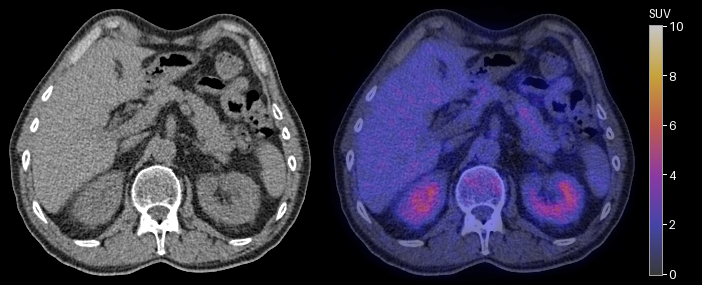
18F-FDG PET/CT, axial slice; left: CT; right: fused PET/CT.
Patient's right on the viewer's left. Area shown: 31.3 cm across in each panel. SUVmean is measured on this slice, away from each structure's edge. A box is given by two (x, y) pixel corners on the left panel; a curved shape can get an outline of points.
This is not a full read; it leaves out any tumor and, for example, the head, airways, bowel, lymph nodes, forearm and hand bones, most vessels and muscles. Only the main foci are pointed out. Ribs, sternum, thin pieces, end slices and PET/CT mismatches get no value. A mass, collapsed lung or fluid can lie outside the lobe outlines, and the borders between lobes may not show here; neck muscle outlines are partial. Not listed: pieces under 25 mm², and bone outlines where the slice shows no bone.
Abdomen.
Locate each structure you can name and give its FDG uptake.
Structures:
Left adrenal: (192, 142)-(205, 151)
Left kidney: (197, 172)-(259, 224); mean SUV 3.4
Right kidney: (71, 171)-(122, 224); mean SUV 3.5
Liver: (32, 39)-(153, 211); mean SUV 2.0
Pancreas: outline (163, 83) (195, 94) (215, 111) (231, 142) (230, 150) (225, 154) (227, 159) (220, 158) (215, 150) (208, 150) (200, 141) (196, 126) (192, 124) (194, 112) (185, 99) (169, 99) (159, 107) (146, 107) (148, 97); mean SUV 2.1
Spleen: (257, 143)-(285, 196); mean SUV 1.7
Stomach with its contents: (143, 51)-(199, 88); mean SUV 0.9
Aorta: (151, 139)-(176, 161); mean SUV 1.8
IVC: (122, 134)-(142, 150)
Portal or splenic vein: (114, 106)-(158, 133) and (179, 103)-(190, 115); mean SUV 1.7
Left paraspinal muscles: (168, 228)-(227, 261); mean SUV 0.9
Right paraspinal muscles: (86, 233)-(153, 261); mean SUV 1.0
Left psoas muscle: (186, 189)-(190, 210)
Right psoas muscle: (123, 199)-(131, 218)
Vertebrae (parts of two levels): (132, 165)-(181, 235) and (148, 220)-(171, 253); mean SUV 2.4
Right ribs: (42, 86)-(51, 99) and (31, 119)-(38, 130) and (23, 149)-(28, 168) and (32, 202)-(45, 221) and (74, 240)-(98, 246)
Left ribs: (273, 105)-(281, 118) and (283, 128)-(288, 138) and (288, 156)-(295, 168) and (277, 203)-(285, 218) and (231, 239)-(250, 245)
On PET there is increased uptake at (218, 207)-(225, 212), (227, 206)-(237, 213) and (236, 183)-(250, 207), in or next to the left kidney (brightest of these: SUV up to 5.1 here). Increased uptake in or close to the right kidney lies at (88, 186)-(112, 212); SUV up to 5.4 here.